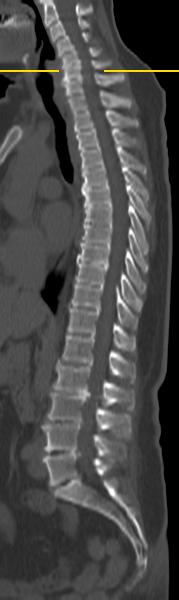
Sagittal CT along the spine; the yellow line, broken over the vertebra, marks the level of the next picture.
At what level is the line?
Level: C6.
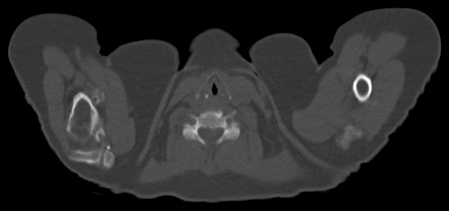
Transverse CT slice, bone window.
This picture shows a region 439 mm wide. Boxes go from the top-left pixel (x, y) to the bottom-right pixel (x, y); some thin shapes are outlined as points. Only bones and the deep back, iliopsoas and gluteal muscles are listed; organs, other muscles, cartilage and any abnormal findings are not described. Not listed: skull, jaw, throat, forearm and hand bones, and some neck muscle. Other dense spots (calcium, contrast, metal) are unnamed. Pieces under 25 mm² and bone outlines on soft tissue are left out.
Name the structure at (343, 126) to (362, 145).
Left scapula.
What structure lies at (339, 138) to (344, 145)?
Left clavicle.
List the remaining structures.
Right clavicle: (101, 146) to (114, 167)
C6 vertebra: (184, 111) to (241, 144)
Right deep back muscles (part): (176, 143) to (203, 164)
Right humerus: (65, 92) to (103, 141)
Left humerus: (352, 73) to (371, 103)
Right scapula: (70, 131) to (104, 163)
Left deep back muscles (part): (217, 143) to (241, 165)